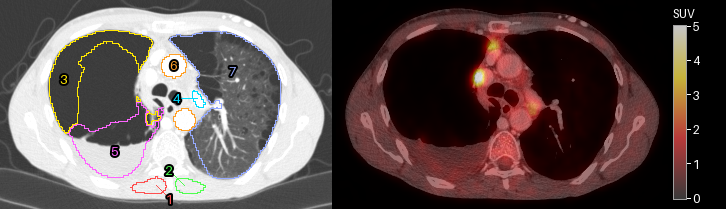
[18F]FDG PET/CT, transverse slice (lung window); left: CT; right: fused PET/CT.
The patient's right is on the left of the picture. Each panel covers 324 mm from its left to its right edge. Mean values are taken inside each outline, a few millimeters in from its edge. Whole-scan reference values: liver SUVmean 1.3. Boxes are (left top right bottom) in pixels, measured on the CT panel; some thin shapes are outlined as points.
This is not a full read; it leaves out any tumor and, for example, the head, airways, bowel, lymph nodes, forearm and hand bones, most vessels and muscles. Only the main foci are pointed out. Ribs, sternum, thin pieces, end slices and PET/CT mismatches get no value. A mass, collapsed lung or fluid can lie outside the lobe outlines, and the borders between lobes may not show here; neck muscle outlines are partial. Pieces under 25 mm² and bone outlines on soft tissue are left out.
The slice passes through the chest.
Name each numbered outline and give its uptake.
1: right paraspinal muscles, mean SUV 0.7
2: left paraspinal muscles, mean SUV 0.7
3: upper lobe of the right lung, mean SUV 0.1, well below the liver
4: pulmonary artery
5: lower lobe of the right lung, mean SUV 0.6, below the liver
6: aorta, mean SUV 1.3, similar to the liver
7: upper lobe of the left lung, mean SUV 0.3, well below the liver
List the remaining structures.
Lower lobe of the left lung: outline 187,133 191,136 198,158 206,173 193,166 190,161 184,143 184,136
Left scapula: (266 116 308 168)
Right scapula: (25 112 66 161)
Sternum: (152 21 177 32)
Vertebrae (parts of two levels): (153 131 183 163) and (149 168 186 177) and (167 179 172 187); mean SUV 1.7
Right ribs: (72 25 98 38) and (41 61 51 83) and (45 105 52 124) and (61 139 75 164) and (92 178 117 187)
Left ribs: (219 27 251 41) and (278 65 286 84) and (279 104 285 121) and (269 133 275 152) and (236 164 260 183)